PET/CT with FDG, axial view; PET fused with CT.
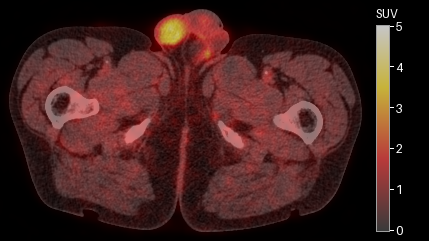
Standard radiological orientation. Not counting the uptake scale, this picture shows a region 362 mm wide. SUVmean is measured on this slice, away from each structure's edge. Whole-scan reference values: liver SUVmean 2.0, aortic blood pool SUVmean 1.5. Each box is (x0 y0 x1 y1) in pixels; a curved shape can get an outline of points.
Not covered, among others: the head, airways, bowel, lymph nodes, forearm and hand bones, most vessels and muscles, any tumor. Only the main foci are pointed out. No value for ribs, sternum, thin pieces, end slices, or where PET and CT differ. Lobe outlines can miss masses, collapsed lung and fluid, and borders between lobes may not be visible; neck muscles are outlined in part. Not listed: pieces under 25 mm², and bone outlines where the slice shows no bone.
Pelvic level.
Outlined structures:
Left gluteus maximus: (209 164 311 214); SUVmean 0.7
Right gluteus maximus: (53 153 149 209); SUVmean 0.7
Left ischium: (218 121 243 148)
Right ischium: (124 118 149 143)
Left femur: (273 101 322 144); SUVmean 0.7
Right femur: (45 86 98 128); SUVmean 0.8